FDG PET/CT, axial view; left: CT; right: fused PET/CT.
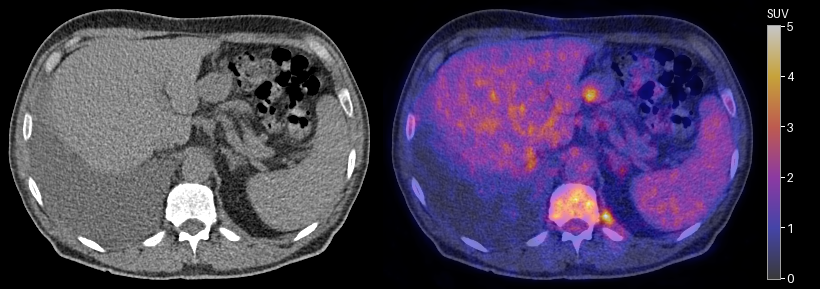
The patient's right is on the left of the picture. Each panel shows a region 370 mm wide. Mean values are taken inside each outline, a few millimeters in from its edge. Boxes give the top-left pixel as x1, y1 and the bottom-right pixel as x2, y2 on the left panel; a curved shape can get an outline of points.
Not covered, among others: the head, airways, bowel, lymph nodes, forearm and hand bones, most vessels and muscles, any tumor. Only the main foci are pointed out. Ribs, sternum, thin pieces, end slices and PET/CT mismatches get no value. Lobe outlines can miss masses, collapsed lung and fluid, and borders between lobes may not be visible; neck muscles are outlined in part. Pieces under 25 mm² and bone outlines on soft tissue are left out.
Abdominal level.
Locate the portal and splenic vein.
At x1=224 y1=125 x2=253 y2=156 and x1=161 y1=95 x2=169 y2=107.
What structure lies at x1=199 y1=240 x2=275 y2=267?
Left deep back muscles, SUVmean 0.8.
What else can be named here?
Aorta: x1=182 y1=154 x2=210 y2=182; SUVmean 1.8
Right ribs: x1=24 y1=114 x2=30 y2=137 and x1=28 y1=177 x2=41 y2=204 and x1=144 y1=231 x2=165 y2=245 and x1=77 y1=237 x2=103 y2=250
Spleen: x1=247 y1=95 x2=347 y2=230; SUVmean 1.9
Right deep back muscles: x1=127 y1=242 x2=189 y2=267; SUVmean 0.7
Left adrenal gland: x1=221 y1=148 x2=243 y2=170
Pancreas: x1=244 y1=125 x2=273 y2=157 and x1=216 y1=101 x2=241 y2=125; SUVmean 1.2
Liver: x1=48 y1=37 x2=212 y2=177; SUVmean 2.0
Stomach: x1=197 y1=72 x2=230 y2=102; SUVmean 2.0; within 1 cm of its outline or inside it: peak SUV 4.6 in this picture
Vertebra: x1=167 y1=185 x2=215 y2=253; SUVmean 3.2
Left ribs: x1=339 y1=89 x2=352 y2=114 and x1=348 y1=149 x2=355 y2=176 and x1=294 y1=223 x2=317 y2=239 and x1=219 y1=227 x2=240 y2=241
Inferior vena cava: x1=155 y1=146 x2=169 y2=150
Further areas of uptake in the abdomen or pelvis: x1=219 y1=213 x2=227 y2=220; peak above SUV 5, the top of the scale.